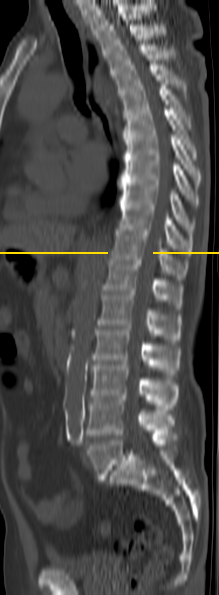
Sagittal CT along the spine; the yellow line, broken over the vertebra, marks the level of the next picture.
Level: T11.
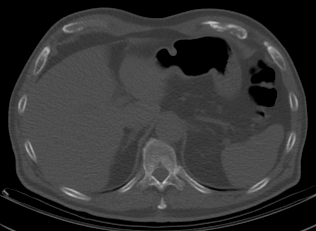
Transverse CT slice, bone window.
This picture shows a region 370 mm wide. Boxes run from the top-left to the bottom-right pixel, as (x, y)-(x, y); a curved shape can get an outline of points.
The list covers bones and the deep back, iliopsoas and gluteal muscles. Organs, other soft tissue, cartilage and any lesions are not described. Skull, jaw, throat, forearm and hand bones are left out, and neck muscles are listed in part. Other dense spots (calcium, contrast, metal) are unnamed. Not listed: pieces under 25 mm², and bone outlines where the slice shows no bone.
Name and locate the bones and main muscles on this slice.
Anatomy:
Part of T10: (158, 200)-(165, 208)
T11 vertebra: (137, 139)-(184, 189)
Left 7th rib: (272, 51)-(285, 70)
Left 8th rib: (289, 93)-(297, 110)
Left 9th rib: (286, 133)-(295, 152)
Left 10th rib: (247, 178)-(268, 193)
Left 11th rib: outline (179, 167) (181, 167) (191, 179) (209, 191) (202, 192) (181, 177) (178, 174)
Right 7th rib: (33, 52)-(46, 74)
Right 8th rib: (18, 95)-(25, 113)
Right 9th rib: (25, 141)-(35, 161)
Right 10th rib: (61, 187)-(90, 200)
Right 11th rib: (120, 170)-(142, 191)
Left deep back muscles: (166, 188)-(218, 208)
Right deep back muscles: (108, 189)-(157, 207)